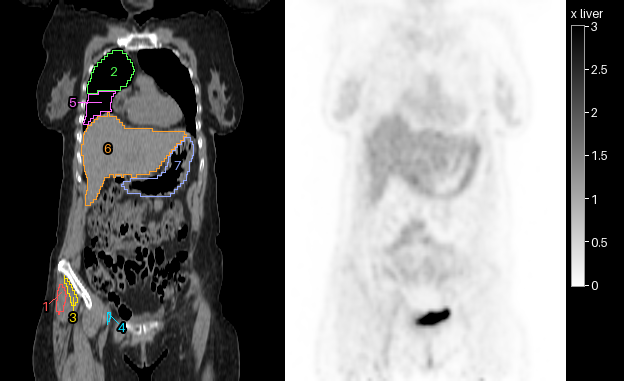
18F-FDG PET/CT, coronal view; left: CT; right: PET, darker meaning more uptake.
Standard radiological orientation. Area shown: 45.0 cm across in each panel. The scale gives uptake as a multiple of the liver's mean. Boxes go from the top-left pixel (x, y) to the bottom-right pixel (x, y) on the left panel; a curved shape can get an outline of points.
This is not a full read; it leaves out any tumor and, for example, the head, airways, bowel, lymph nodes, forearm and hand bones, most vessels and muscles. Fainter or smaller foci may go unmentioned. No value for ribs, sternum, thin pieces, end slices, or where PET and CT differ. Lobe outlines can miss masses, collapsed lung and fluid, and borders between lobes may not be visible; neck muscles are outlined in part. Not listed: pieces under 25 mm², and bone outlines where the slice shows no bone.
The plane lies in the front part of the trunk.
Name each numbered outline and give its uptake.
1: right gluteus medius
2: right upper lobe, mean uptake 0.3 times the liver's
3: right gluteus minimus
4: right external iliac or femoral vein
5: right middle lobe, mean uptake 0.2 times the liver's
6: liver, mean uptake on this slice 0.9 times the whole liver's mean
7: stomach, mean uptake 0.7 times the liver's
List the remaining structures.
Urinary bladder: (132, 319) to (149, 324)
Left lower lobe: (191, 131) to (194, 133)
Left upper lobe: (138, 50) to (196, 130); mean uptake 0.2 times the liver's
Myocardium: (156, 97) to (182, 124)
Right atrium: (113, 87) to (126, 108)
Left ventricle: (163, 103) to (179, 121); mean uptake 0.5 times the liver's
Right ventricle: (127, 78) to (167, 127); mean uptake 0.6 times the liver's
Right external iliac or femoral artery: (105, 303) to (109, 311)
Right iliopsoas: (83, 287) to (104, 336); mean uptake 0.4 times the liver's
Left pubic bone near the pubic tubercle: (143, 322) to (156, 330)
Right ilium: outline (61, 259) (66, 259) (69, 262) (74, 277) (77, 278) (85, 293) (88, 294) (90, 308) (87, 308) (81, 294) (77, 293) (70, 278) (59, 271) (58, 265); mean uptake 0.5 times the liver's
Right pubic bone near the pubic tubercle: (124, 322) to (140, 333)
Sternum: (124, 34) to (156, 49)
Right ribs: (104, 50) to (109, 55) and (89, 66) to (93, 74) and (83, 84) to (85, 90) and (81, 100) to (84, 108) and (80, 116) to (83, 124) and (78, 134) to (80, 143) and (78, 153) to (80, 161) and (76, 172) to (79, 180)
Left ribs: (174, 50) to (178, 55) and (190, 69) to (191, 77) and (195, 87) to (197, 93) and (197, 106) to (200, 111) and (196, 122) to (200, 130) and (198, 137) to (201, 146) and (201, 159) to (203, 168)
Increased uptake in or close to the urinary bladder lies at (132, 309) to (164, 324); peak above 3 times the liver's mean, the top of the scale.